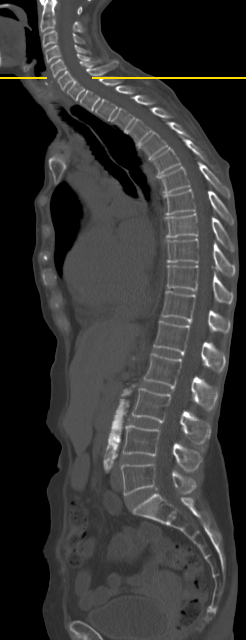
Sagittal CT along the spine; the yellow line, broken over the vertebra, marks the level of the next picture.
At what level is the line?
The line crosses the C6 vertebral body.
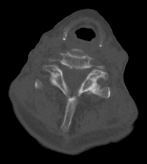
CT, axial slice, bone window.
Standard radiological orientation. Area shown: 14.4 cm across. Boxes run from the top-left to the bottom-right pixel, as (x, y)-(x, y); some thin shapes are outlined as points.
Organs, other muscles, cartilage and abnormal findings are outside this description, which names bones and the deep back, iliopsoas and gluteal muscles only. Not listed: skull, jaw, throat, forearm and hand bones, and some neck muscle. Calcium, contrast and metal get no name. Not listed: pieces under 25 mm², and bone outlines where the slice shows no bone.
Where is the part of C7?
At (79, 68)-(109, 93) and (42, 65)-(67, 93).
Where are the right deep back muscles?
At (37, 92)-(59, 130).
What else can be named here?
Part of T1: (62, 97)-(78, 131) and (93, 86)-(109, 97) and (34, 80)-(42, 88)
C6 vertebra: (59, 52)-(93, 68)
Left deep back muscles: (74, 108)-(96, 136)